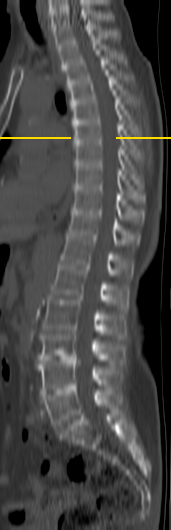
Sagittal CT along the spine; the yellow line, broken over the vertebra, marks the level of the next picture.
Level: T7.
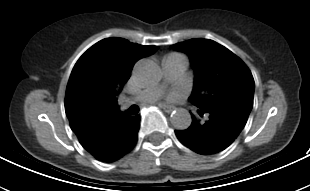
Axial CT, soft-tissue window.
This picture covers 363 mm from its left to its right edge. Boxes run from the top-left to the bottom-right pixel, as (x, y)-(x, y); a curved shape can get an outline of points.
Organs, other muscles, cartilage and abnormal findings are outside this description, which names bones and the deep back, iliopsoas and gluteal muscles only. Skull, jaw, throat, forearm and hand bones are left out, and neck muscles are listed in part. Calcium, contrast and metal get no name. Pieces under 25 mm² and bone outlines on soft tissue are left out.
On this slice:
- Part of T6: (156, 158)-(159, 164)
- T7 vertebra: (141, 107)-(169, 134) and (143, 141)-(171, 155)
- Left 3rd rib: (210, 35)-(234, 51)
- Left 4th rib: (252, 72)-(258, 85)
- Left 5th rib: (253, 98)-(257, 109)
- Left 6th rib: (244, 118)-(251, 133)
- Left 7th rib: (216, 143)-(235, 159)
- Right 3rd rib: (67, 38)-(98, 75)
- Right 4th rib: (61, 104)-(65, 119)
- Right 5th rib: (66, 127)-(71, 138)
- Right 6th rib: (75, 143)-(83, 155)
- Right 7th rib: (94, 161)-(114, 169)
- Right 8th rib: (135, 134)-(143, 151)
- Sternum: (143, 36)-(170, 45)
- Left scapula: (245, 107)-(276, 142)
- Right scapula: (38, 114)-(73, 150)
- Left deep back muscles: (162, 150)-(191, 166)
- Right deep back muscles: (130, 152)-(154, 169)